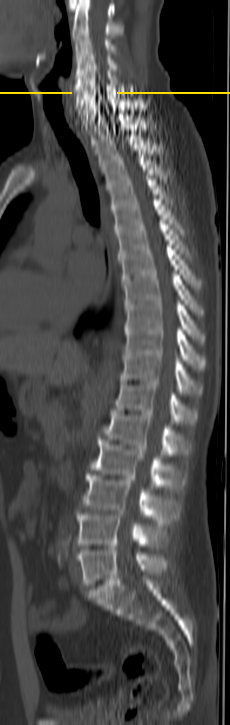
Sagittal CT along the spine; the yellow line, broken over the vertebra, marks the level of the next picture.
The line crosses the C6 vertebral body.
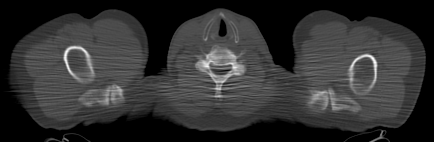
CT, axial slice, bone window.
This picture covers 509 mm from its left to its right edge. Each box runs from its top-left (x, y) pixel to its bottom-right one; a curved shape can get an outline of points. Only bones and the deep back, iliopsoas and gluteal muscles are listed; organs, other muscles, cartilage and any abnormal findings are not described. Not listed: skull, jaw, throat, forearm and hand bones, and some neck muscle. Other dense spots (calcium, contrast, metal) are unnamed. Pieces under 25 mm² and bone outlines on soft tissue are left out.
Structures:
C6 vertebra: outline (214, 46) (234, 55) (244, 52) (235, 61) (241, 62) (245, 70) (240, 75) (229, 76) (221, 84) (220, 97) (214, 96) (217, 90) (212, 78) (195, 66) (199, 61) (197, 56) (204, 60) (204, 54) (208, 54)
Left clavicle: (309, 90) to (328, 108)
Right clavicle: (110, 85) to (122, 102)
Left humerus: (345, 53) to (377, 94)
Right humerus: (63, 45) to (95, 83)
Left scapula: (329, 90) to (359, 110)
Right scapula: (80, 87) to (109, 104)
Left deep back muscles (part): (229, 85) to (241, 100)
Right deep back muscles (part): (196, 85) to (206, 96)